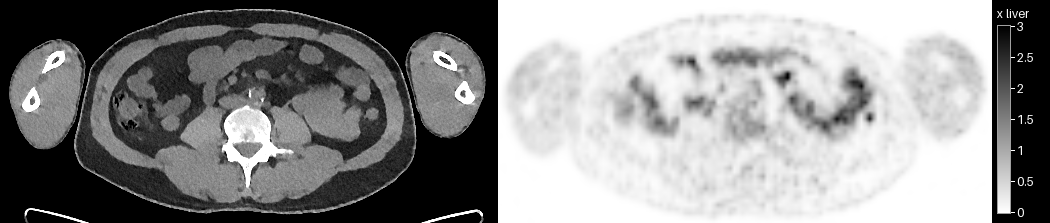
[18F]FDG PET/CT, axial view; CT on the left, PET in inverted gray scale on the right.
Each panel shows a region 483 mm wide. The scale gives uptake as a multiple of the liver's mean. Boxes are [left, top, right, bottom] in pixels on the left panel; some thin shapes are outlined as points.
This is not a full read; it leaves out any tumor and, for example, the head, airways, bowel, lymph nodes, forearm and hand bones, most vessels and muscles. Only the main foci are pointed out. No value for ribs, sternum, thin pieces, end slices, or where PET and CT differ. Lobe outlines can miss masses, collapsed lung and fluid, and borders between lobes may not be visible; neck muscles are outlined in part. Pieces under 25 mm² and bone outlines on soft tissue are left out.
The slice passes through the abdomen.
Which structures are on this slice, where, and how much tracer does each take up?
Aorta at [248, 87, 265, 102]. IVC: [221, 97, 240, 106]. Left paraspinal muscles [253, 156, 327, 200]: about 0.3 x liver. Right paraspinal muscles, [170, 158, 242, 198], about 0.3 x liver. Left psoas muscle [273, 107, 309, 144]: about 0.4 x liver. The right psoas muscle is at [183, 108, 221, 146], about 0.3 x liver. Vertebra, [223, 107, 280, 188], about 0.9 x liver.
Further areas of uptake in the abdomen or pelvis: [351, 79, 365, 92], [336, 110, 348, 122], [281, 72, 291, 81] and [361, 96, 368, 106]; brightest of these: peak above the display maximum of 3 x liver.